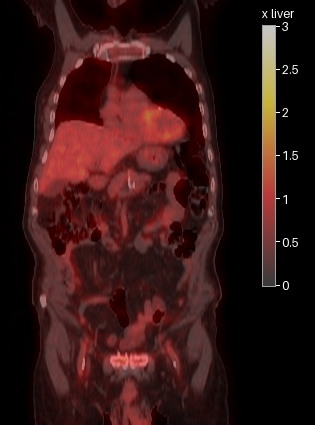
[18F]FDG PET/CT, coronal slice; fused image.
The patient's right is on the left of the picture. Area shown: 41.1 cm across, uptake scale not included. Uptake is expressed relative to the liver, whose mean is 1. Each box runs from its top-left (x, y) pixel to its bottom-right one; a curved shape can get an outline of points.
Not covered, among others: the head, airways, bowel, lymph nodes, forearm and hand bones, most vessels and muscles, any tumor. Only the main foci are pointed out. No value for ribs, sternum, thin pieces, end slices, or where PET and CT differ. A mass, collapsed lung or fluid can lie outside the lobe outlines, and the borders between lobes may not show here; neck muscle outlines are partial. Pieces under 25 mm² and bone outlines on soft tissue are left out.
The plane lies in the middle of the trunk.
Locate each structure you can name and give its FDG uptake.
Gallbladder (42, 178) to (66, 196): mean uptake 0.6 times the liver's. Liver, (39, 122) to (137, 193), here 1.0 times the whole liver's mean. The right middle lobe is at (56, 97) to (102, 124), mean uptake 0.4 times the liver's. Left upper lobe, (131, 56) to (204, 143), mean uptake 0.2 times the liver's. The right upper lobe is at (59, 59) to (110, 99), mean uptake 0.3 times the liver's. Pancreas (108, 172) to (150, 199): mean uptake 0.7 times the liver's. Stomach, (136, 147) to (168, 171), mean uptake 0.7 times the liver's. The myocardium is at (137, 106) to (184, 143), mean uptake 1.1 times the liver's. Right atrium, (100, 106) to (122, 133), mean uptake 0.8 times the liver's. The left ventricle is at (148, 112) to (178, 136), mean uptake 0.9 times the liver's. The right ventricle is at (121, 103) to (149, 143), mean uptake 0.8 times the liver's. The aorta is at outline (108, 87) (116, 87) (116, 96) (114, 99) (118, 108) (124, 109) (124, 115) (121, 115) (121, 112) (109, 102). The left femoral artery is at (168, 344) to (179, 371). Right femoral artery: (78, 344) to (85, 374). The right femoral vein is at (86, 359) to (88, 365). Portal and splenic vein: (89, 162) to (94, 168). Pulmonary artery (124, 87) to (145, 102): mean uptake 0.7 times the liver's. Left iliopsoas at (188, 322) to (200, 358). The right iliopsoas is at (53, 328) to (70, 361). The left pubic bone is at (130, 356) to (147, 368), mean uptake 1.0 times the liver's. The right pubic bone is at (110, 353) to (127, 368), mean uptake 1.2 times the liver's. The right ilium is at (40, 294) to (45, 305). Sternum at (105, 41) to (145, 61). The right ribs are at (76, 59) to (82, 68) and (61, 75) to (64, 86) and (54, 94) to (58, 102) and (51, 112) to (53, 121) and (50, 131) to (52, 140) and (42, 153) to (46, 161) and (34, 178) to (37, 190). Left ribs at (166, 56) to (173, 61) and (185, 69) to (191, 77) and (196, 84) to (201, 93) and (199, 103) to (203, 115) and (203, 125) to (206, 136) and (208, 150) to (211, 161) and (211, 178) to (214, 190) and (209, 206) to (213, 215).